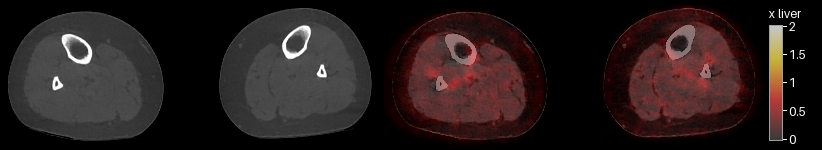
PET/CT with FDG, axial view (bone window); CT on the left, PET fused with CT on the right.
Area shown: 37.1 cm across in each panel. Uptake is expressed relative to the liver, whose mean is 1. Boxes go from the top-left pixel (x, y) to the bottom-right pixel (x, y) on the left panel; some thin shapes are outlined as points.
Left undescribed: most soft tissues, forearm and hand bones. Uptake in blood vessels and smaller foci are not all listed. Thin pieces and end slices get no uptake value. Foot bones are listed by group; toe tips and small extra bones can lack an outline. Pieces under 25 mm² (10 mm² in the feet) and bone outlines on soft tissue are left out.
The slice passes through the lower legs.
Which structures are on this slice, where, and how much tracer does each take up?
[{"structure": "left fibula", "location": "(317, 63) to (327, 78)"}, {"structure": "right fibula", "location": "(51, 75) to (63, 90)"}, {"structure": "left tibia", "location": "(282, 25) to (311, 59)", "uptake": "about 0.1 x liver"}, {"structure": "right tibia", "location": "(60, 32) to (92, 65)", "uptake": "about 0.2 x liver"}]